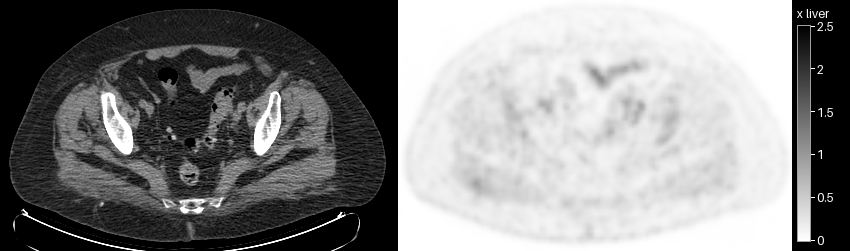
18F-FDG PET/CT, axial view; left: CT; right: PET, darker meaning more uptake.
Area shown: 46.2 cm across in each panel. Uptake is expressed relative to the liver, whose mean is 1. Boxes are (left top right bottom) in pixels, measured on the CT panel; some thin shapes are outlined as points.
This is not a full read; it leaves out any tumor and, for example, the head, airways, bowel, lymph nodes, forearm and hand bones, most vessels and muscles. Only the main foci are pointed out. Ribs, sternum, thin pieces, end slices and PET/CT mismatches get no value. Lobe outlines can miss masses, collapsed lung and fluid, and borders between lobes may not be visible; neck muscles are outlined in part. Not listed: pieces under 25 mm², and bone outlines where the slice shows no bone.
Pelvic level.
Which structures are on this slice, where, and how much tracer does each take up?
On this slice:
- Left external iliac artery: (238 103 244 111)
- Right external iliac artery: (139 100 146 107)
- Left external iliac vein: (232 110 240 121)
- Right external iliac vein: (145 104 153 114)
- Left gluteus maximus: outline 324,150 331,153 334,164 328,176 289,194 265,198 238,210 225,208 225,202 245,187 277,169; mean uptake 0.3 times the liver's
- Right gluteus maximus: (56 150 161 212); mean uptake 0.5 times the liver's
- Left gluteus medius: (271 90 326 161); mean uptake 0.3 times the liver's
- Right gluteus medius: (57 93 96 152); mean uptake 0.4 times the liver's
- Left gluteus minimus: (277 90 299 143); mean uptake 0.3 times the liver's
- Right gluteus minimus: (85 90 112 147); mean uptake 0.3 times the liver's
- Left iliopsoas: outline 279,77 281,84 270,94 259,119 255,124 249,124 245,116 246,107; mean uptake 0.3 times the liver's
- Right iliopsoas: outline 105,83 113,87 137,111 137,122 133,126 129,126 123,119 114,98 106,91; mean uptake 0.4 times the liver's
- Left ilium: (254 92 280 154); mean uptake 0.5 times the liver's
- Right ilium: (101 91 132 154); mean uptake 0.5 times the liver's
- Sacrum: (179 197 223 212) and (163 199 174 207); mean uptake 0.4 times the liver's